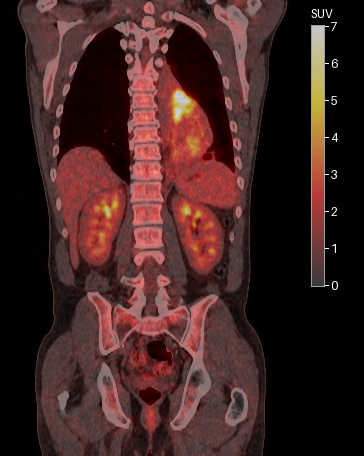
[18F]FDG PET/CT, coronal reformat; PET fused with CT.
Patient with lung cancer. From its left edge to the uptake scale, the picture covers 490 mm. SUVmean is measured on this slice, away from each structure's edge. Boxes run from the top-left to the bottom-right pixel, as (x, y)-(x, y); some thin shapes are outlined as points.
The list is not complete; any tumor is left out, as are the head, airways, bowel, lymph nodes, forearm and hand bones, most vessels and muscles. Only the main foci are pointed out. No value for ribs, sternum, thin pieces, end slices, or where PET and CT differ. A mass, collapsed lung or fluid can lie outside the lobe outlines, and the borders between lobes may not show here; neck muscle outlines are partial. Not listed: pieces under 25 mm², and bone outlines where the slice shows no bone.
The plane lies in the back part of the trunk.
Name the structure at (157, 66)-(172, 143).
Aorta, mean SUV 1.5, similar to the liver.
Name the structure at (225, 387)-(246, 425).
Left femur, mean SUV 0.3.
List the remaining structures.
Right psoas muscle: (115, 208)-(130, 271); mean SUV 0.8
Liver: (57, 146)-(120, 267); mean SUV 1.6
Left iliac bone, acetabulum and ischium: outline (208, 295) (217, 295) (215, 301) (205, 312) (203, 342) (201, 343) (203, 345) (201, 363) (209, 377) (210, 384) (196, 403) (195, 410) (186, 425) (181, 429) (173, 429) (169, 422) (176, 416) (180, 408) (183, 388) (193, 361) (190, 353) (182, 346) (190, 327) (190, 308); mean SUV 1.2
Left paraspinal muscles: (155, 0)-(168, 16); mean SUV 0.7
Lower lobe of the right lung: (57, 73)-(128, 183); mean SUV 0.4, well below the liver
Right gluteus medius: (72, 296)-(97, 357) and (66, 366)-(69, 371); mean SUV 0.5
Left gluteus medius: (206, 302)-(246, 386); mean SUV 0.6
Left clavicle: (206, 0)-(217, 3)
Right scapula: outline (59, 19) (76, 23) (74, 23) (70, 29) (65, 31) (61, 38) (58, 63) (53, 77) (51, 97) (46, 108) (43, 98) (43, 79) (49, 60) (54, 58) (59, 50) (59, 32) (57, 27) (57, 21) and (37, 0)-(55, 10); mean SUV 1.0
Left humerus: (246, 0)-(260, 16); mean SUV 0.5
Lower lobe of the left lung: (225, 160)-(234, 172)
Upper lobe of the left lung: (166, 26)-(232, 160) and (205, 154)-(210, 159); mean SUV 0.5, well below the liver
Right gluteus maximus: (44, 332)-(81, 455); mean SUV 0.5
Spleen: (176, 161)-(236, 207); mean SUV 1.9, above the liver
Upper lobe of the right lung: (75, 28)-(126, 76); mean SUV 0.4, well below the liver
Left scapula: outline (215, 2) (221, 8) (234, 4) (243, 13) (247, 21) (245, 28) (246, 44) (243, 56) (244, 78) (248, 86) (246, 102) (244, 102) (243, 98) (232, 34) (227, 24) (216, 18) (214, 12); mean SUV 0.9
Right femur: (58, 390)-(67, 412)
Right iliac bone: (87, 291)-(116, 354); mean SUV 1.6
Right ribs: (115, 23)-(125, 35) and (82, 34)-(95, 48) and (120, 39)-(126, 50) and (125, 54)-(132, 63) and (69, 62)-(76, 76) and (127, 69)-(132, 80) and (63, 84)-(68, 95) and (128, 88)-(131, 95) and (56, 105)-(62, 117) and (128, 122)-(131, 130) and (53, 126)-(59, 140) and (129, 141)-(132, 149) and (52, 146)-(58, 157) and (51, 169)-(54, 181) and (56, 199)-(60, 209) and (63, 229)-(67, 235)
Left gluteus maximus: (242, 349)-(254, 386) and (223, 435)-(243, 455); mean SUV 0.5
Right paraspinal muscles: (126, 0)-(142, 23); mean SUV 0.6
Right kidney: (77, 188)-(125, 264); mean SUV 2.4, above the liver
Left kidney: (171, 197)-(222, 273); mean SUV 2.3, above the liver
Left gluteus minimus: (209, 364)-(218, 376)
Sacrum: (113, 304)-(189, 346); mean SUV 1.5
Vertebrae (parts of 17 levels): (143, 2)-(153, 14) and (161, 11)-(172, 22) and (141, 17)-(154, 27) and (126, 21)-(165, 42) and (127, 41)-(140, 50) and (149, 41)-(157, 52) and (131, 54)-(142, 74) and (144, 58)-(154, 74) and (130, 75)-(154, 91) and (131, 94)-(154, 108) and (130, 111)-(157, 125) and (132, 128)-(158, 142) and (134, 144)-(159, 159) and (131, 163)-(161, 179) and (130, 182)-(162, 202) and (132, 203)-(161, 224) and (134, 227)-(162, 247) and (134, 251)-(163, 264) and (121, 274)-(142, 288) and (157, 274)-(168, 284) and (155, 287)-(182, 305) and (127, 289)-(144, 307); mean SUV 2.0
Left psoas muscle: (162, 206)-(184, 284); mean SUV 0.5
Right pelvic bone: (98, 362)-(129, 427); mean SUV 1.1
Left ribs: outline (174, 13) (178, 13) (193, 23) (198, 24) (203, 30) (204, 37) (189, 23) (173, 18) and (166, 28)-(172, 37) and (161, 45)-(167, 52) and (213, 51)-(220, 63) and (154, 58)-(161, 67) and (153, 71)-(157, 80) and (222, 77)-(228, 89) and (225, 98)-(231, 110) and (230, 122)-(236, 132) and (233, 139)-(239, 151) and (235, 158)-(240, 170) and (237, 178)-(243, 189) and (237, 206)-(240, 217) and (230, 233)-(232, 239)
On PET there is increased uptake at (182, 205)-(189, 215) and (195, 212)-(200, 217), in or next to the left kidney (highest among them: SUV up to 6.4 here). Increased uptake in or close to the right kidney lies at (100, 233)-(103, 235), (102, 203)-(109, 217) and (112, 201)-(116, 207); highest among them: SUV up to 6.5 here.
An area of increased uptake lies in the chest, left of the midline, next to the upper lobe of the left lung and the aorta, covering (171, 88)-(207, 149); peak above the display maximum of SUV 7. A focus of increased uptake lies in the chest, left of the midline, next to the aorta, at (167, 128)-(176, 145); SUV up to 3.3 here. There is a focus of increased uptake in the lower chest or upper abdomen, left of the midline (SUV up to 2.7 here), at (177, 144)-(180, 145).